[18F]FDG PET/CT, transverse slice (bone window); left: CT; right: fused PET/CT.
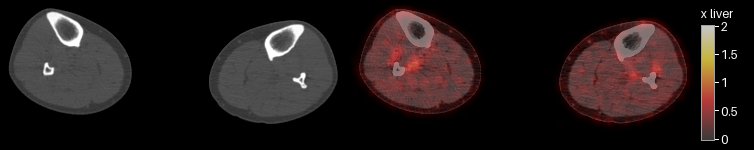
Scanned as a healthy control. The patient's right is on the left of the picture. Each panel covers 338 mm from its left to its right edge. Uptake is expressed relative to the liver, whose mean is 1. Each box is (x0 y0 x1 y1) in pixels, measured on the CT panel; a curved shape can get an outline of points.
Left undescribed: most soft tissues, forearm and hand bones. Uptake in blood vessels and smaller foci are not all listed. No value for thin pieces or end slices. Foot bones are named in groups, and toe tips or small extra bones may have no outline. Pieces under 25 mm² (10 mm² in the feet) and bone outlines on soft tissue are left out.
The slice passes through the lower legs.
Anatomy and uptake:
- Left fibula: (293 72 306 88)
- Right fibula: (43 62 54 75)
- Left tibia: (264 23 304 60); mean uptake 0.1 times the liver's
- Right tibia: (46 11 83 47); mean uptake 0.1 times the liver's